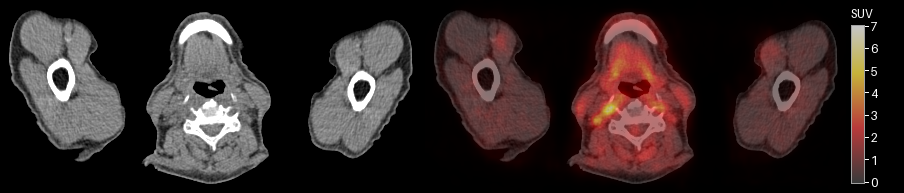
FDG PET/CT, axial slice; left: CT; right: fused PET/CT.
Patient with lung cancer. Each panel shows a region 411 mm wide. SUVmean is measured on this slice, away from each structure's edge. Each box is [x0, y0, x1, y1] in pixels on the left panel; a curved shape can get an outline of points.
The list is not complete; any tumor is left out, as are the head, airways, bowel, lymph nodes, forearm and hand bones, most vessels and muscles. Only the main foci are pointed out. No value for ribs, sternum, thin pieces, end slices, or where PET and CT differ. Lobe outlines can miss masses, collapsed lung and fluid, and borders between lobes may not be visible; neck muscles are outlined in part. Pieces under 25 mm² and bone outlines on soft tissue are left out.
Level of the middle cervical spine.
Left humerus [348, 70, 374, 110]: SUVmean 0.4. Right humerus, [47, 58, 74, 100], SUVmean 0.4. Cervical vertebrae (parts of two levels) [203, 100, 216, 107] and outline 220,105 230,107 226,111 227,117 237,113 240,126 220,136 214,149 196,133 186,132 184,123 186,119 192,122 197,119 192,108 200,110 204,117 211,117 218,112: SUVmean 1.2.
A focus of increased uptake lies at the level of the middle of the neck, right of the midline, next to the spine, at [167, 92, 201, 126]; peak SUV 6.3 in this picture. Focal uptake at the level of the middle of the neck, near the midline, in front of the spine, at [181, 47, 233, 88]: peak SUV 4.1 in this picture. A focus of increased uptake lies at the level of the middle of the neck, left of the midline, next to the spine, at [218, 93, 241, 113]; peak SUV 3.7 in this picture. Focal uptake at the level of the middle of the neck, far right of the midline, at [153, 105, 157, 111]: peak SUV 2.8 in this picture.